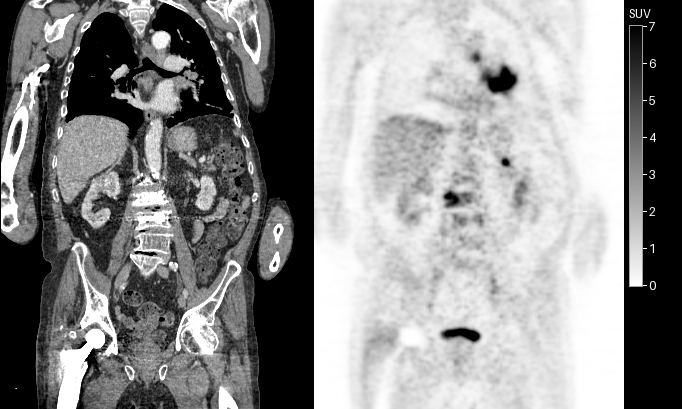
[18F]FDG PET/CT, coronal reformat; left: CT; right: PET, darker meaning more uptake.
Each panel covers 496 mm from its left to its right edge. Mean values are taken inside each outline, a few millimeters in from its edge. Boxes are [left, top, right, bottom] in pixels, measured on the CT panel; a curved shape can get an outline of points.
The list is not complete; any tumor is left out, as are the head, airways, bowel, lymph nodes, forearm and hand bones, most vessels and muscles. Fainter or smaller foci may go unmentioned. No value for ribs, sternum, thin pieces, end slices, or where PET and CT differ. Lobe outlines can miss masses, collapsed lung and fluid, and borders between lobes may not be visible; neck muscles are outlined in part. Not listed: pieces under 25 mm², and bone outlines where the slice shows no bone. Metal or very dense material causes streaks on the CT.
The plane lies in the middle of the trunk.
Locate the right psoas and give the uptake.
At [110, 198, 132, 272]; SUVmean about 1.4.
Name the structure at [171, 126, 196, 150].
Stomach, SUVmean about 1.7, below the liver.
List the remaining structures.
Right femur: [57, 328, 104, 408]; SUVmean about 0.5
Left humerus: [228, 0, 260, 63]; SUVmean about 0.6
Left scapula: [206, 0, 228, 21]; SUVmean about 0.8
Right upper lobe: [89, 13, 134, 58]; SUVmean about 0.5, well below the liver
Right iliopsoas: [87, 258, 111, 291]; SUVmean about 1.8
Right iliac vein: [115, 264, 130, 287]; SUVmean about 2.3, similar to the liver
Left lower lobe: outline 181,103 194,108 197,115 191,115 168,126 168,119 174,119 175,114 178,112 181,113 183,107 and [198, 108, 225, 114] and [199, 94, 202, 100]
Left kidney: [195, 175, 215, 210] and [187, 171, 192, 176]; SUVmean about 3.2, above the liver
Right lower lobe: [67, 29, 142, 133]; SUVmean about 0.6, well below the liver
Portal and splenic vein: [199, 155, 205, 162]
Pulmonary artery: [164, 56, 181, 71]; SUVmean about 1.8, similar to the liver
Left femur: [181, 323, 217, 354] and [218, 385, 237, 408]; SUVmean about 0.7
Left atrium: [156, 89, 169, 105]
Left inferior pubic (ischiopubic) ramus: [159, 365, 166, 380]
Liver: [56, 115, 127, 202]; SUVmean about 2.1
Left adrenal gland: [178, 153, 191, 162]
Left iliac vein: [157, 265, 167, 277] and [178, 295, 185, 306]; SUVmean about 1.6, below the liver
Left upper lobe: outline 162,4 168,4 187,14 203,29 219,70 218,78 220,80 217,84 217,89 220,91 218,93 218,103 220,105 202,100 202,94 200,96 200,93 203,91 200,89 203,88 200,87 204,83 204,74 196,69 196,65 194,66 190,63 192,61 189,58 184,58 171,51 171,34 167,30 163,28 155,30 153,28 153,20 and outline 182,93 183,95 186,93 189,94 194,102 198,104 200,103 203,107 208,106 219,109 203,107 195,108 185,105 185,102 180,96 and [223, 96, 231, 110] and [228, 114, 231, 116]; SUVmean about 0.5, well below the liver
Right ribs: [120, 9, 127, 16] and [81, 22, 89, 31] and [73, 47, 79, 55] and [68, 63, 73, 71] and [65, 77, 69, 85] and [61, 90, 67, 97] and [61, 105, 66, 115] and [58, 127, 61, 137] and [52, 156, 56, 167] and [52, 189, 57, 199]
Right gluteus minimus: [72, 286, 85, 327]; SUVmean about 0.8
Right scapula: [45, 13, 72, 42] and [31, 0, 50, 8]; SUVmean about 1.1
Right inferior pubic (ischiopubic) ramus and ischium: [124, 365, 133, 379]
Urinary bladder: [132, 330, 165, 340]; peak over SUV 7, where the scale ends
Right gluteus medius: [54, 254, 76, 328]; SUVmean about 1.0
Left gluteus medius: [234, 281, 243, 324]; SUVmean about 1.1
Left iliopsoas: outline 173,209 177,215 182,236 191,256 196,287 210,285 220,272 220,269 224,267 222,278 217,287 210,295 191,306 188,305 188,290 181,279 178,268 176,246 173,240 175,226 171,223 171,211 and [212, 361, 219, 374] and [223, 343, 224, 347]; SUVmean about 1.1
Left ribs: [159, 0, 185, 10] and [150, 8, 153, 12] and [196, 19, 205, 27] and [211, 41, 215, 49] and [216, 58, 222, 65] and [221, 73, 226, 82] and [226, 90, 231, 99] and [233, 114, 239, 126] and [241, 135, 248, 146] and [248, 162, 252, 172] and [252, 193, 256, 200]
Left gluteus minimus: [218, 286, 234, 330]; SUVmean about 1.2
Pancreas: [202, 156, 215, 169]
Aorta: [145, 117, 163, 175] and [151, 31, 169, 49]; SUVmean about 1.9, similar to the liver
Right humerus: [1, 103, 28, 209]; SUVmean about 0.6
Left iliac artery: [169, 262, 177, 270] and [182, 288, 187, 296]
Right kidney: [82, 171, 119, 227]; SUVmean about 2.4, similar to the liver
Left ilium and acetabulum: outline 228,260 235,260 238,263 238,274 232,277 225,286 222,298 213,313 212,324 208,326 195,324 190,327 182,336 179,349 176,349 176,333 182,316 190,308 202,303 218,287 225,274; SUVmean about 1.2
Right adrenal gland: [112, 154, 123, 165]
Right hip bone: outline 76,241 81,241 86,248 84,260 86,276 97,290 106,297 107,315 116,337 116,354 105,352 109,343 97,330 94,330 95,327 93,325 89,324 82,327 81,321 84,317 87,299 84,281 77,264 77,256 72,249; SUVmean about 1.0
Vertebrae (parts of 8 levels): [112, 0, 149, 8] and [129, 10, 148, 22] and [133, 24, 144, 34] and [139, 178, 152, 184] and [132, 190, 166, 205] and [134, 211, 170, 229] and [134, 233, 172, 253] and [129, 254, 163, 274]; SUVmean about 2.0 away from the foci
Increased uptake in or close to the left kidney lies at [206, 183, 209, 186]; peak SUV 4.5 in this picture.
An area of increased uptake lies in the chest, left of the midline, next to the left upper lobe and the pulmonary artery, covering [166, 63, 203, 95]; peak over SUV 7, where the scale ends. A focus of increased uptake lies over the left adrenal gland, at [187, 158, 195, 165]; peak over SUV 7, where the scale ends. A focus of increased uptake lies at the edge of the spine, at [129, 190, 146, 206]; peak over SUV 7, where the scale ends. There is a focus of increased uptake in the chest, left of the midline, next to the pulmonary artery (peak SUV 5.7 in this picture), at [156, 53, 166, 62]. There is a focus of increased uptake in the spine (peak SUV 4.7 in this picture), at [147, 193, 155, 201].